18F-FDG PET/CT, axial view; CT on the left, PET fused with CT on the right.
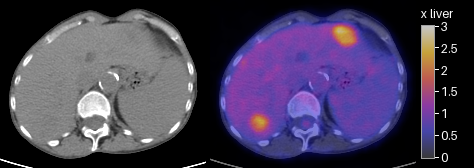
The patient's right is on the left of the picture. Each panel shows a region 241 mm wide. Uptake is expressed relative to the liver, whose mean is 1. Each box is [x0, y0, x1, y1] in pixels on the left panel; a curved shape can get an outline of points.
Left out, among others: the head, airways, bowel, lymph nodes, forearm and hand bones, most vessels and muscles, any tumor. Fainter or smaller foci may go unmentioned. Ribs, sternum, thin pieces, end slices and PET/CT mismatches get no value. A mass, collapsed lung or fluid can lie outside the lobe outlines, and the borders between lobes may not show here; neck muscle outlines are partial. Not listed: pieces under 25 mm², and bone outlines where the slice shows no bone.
The slice passes through the abdomen.
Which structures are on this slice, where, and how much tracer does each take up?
Structures:
Liver: [17, 23, 162, 137]; mean uptake on this slice 1.0 times the whole liver's mean away from the foci
Spleen: [119, 58, 186, 135]; about 0.8 x liver
Stomach with its contents: [123, 68, 152, 94]; about 0.9 x liver
Aorta: [99, 73, 118, 92]; about 0.8 x liver
Left paraspinal muscles: [101, 134, 135, 151]; about 0.3 x liver
Right paraspinal muscles: [56, 137, 90, 154]; about 0.3 x liver
Vertebrae (parts of two levels): [78, 92, 109, 117] and [104, 124, 108, 132] and [85, 128, 107, 150]
Right ribs: [43, 37, 51, 46] and [23, 55, 31, 65] and [15, 76, 19, 84] and [11, 97, 14, 109] and [21, 126, 31, 139] and [63, 132, 70, 136] and [48, 140, 58, 145]
Left ribs: [188, 63, 192, 74] and [188, 81, 191, 91] and [186, 98, 190, 109] and [170, 120, 181, 132] and [123, 130, 135, 135] and [141, 138, 153, 142]
Focal uptake in the liver, at [124, 27, 142, 43]: up to 2.7 x liver. There is a focus of increased uptake in the liver (up to 2.5 x liver), at [44, 117, 55, 126].